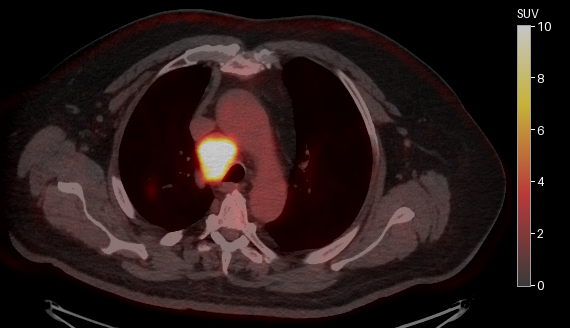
PET/CT with FDG, transverse slice; PET fused with CT.
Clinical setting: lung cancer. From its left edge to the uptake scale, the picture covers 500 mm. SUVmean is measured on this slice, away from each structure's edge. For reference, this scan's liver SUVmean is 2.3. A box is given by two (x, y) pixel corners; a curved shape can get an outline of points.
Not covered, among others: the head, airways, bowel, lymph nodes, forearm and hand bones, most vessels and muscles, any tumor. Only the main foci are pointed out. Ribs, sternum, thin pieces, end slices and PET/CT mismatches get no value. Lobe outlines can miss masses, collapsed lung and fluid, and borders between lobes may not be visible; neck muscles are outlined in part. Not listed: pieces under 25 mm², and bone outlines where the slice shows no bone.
Thoracic level.
On this slice:
Left lower lobe: (266, 214)-(336, 250); SUVmean about 0.6, well below the liver
Left upper lobe: (283, 57)-(371, 235); SUVmean about 0.5, well below the liver
Right upper lobe: (120, 67)-(213, 230); SUVmean about 0.6, well below the liver
Aorta: (217, 90)-(285, 221); SUVmean about 1.8, below the liver
Left deep back muscles: (231, 254)-(266, 278); SUVmean about 0.6
Right deep back muscles: (184, 245)-(219, 271); SUVmean about 0.6
Left scapula: outline (403, 207) (413, 213) (410, 219) (391, 224) (369, 250) (337, 269) (332, 268) (337, 262) (357, 255) (372, 244) (381, 235) (395, 211); SUVmean about 0.9
Right scapula: outline (60, 182) (77, 183) (82, 189) (88, 214) (117, 239) (143, 245) (146, 255) (143, 257) (126, 248) (105, 252) (103, 248) (110, 242) (108, 235) (87, 216) (77, 195) (59, 188); SUVmean about 0.7
Sternum: (222, 46)-(265, 75)
Vertebrae (parts of two levels): (214, 192)-(249, 231) and (212, 232)-(247, 250) and (199, 245)-(208, 250) and (243, 249)-(261, 261) and (222, 250)-(230, 269); SUVmean about 1.6
Right ribs: (156, 52)-(191, 77) and (114, 179)-(133, 218) and (204, 217)-(213, 235) and (162, 230)-(182, 244)
Left ribs: outline (340, 73) (350, 81) (366, 108) (377, 140) (377, 157) (362, 116) and (247, 227)-(273, 260) and outline (352, 232) (354, 234) (348, 242) (328, 259) (318, 263) (304, 261) (310, 253) (322, 250)
Focal uptake in the chest, near the midline, next to the right upper lobe and the aorta, at (195, 134)-(239, 183): peak over SUV 10, where the scale ends.